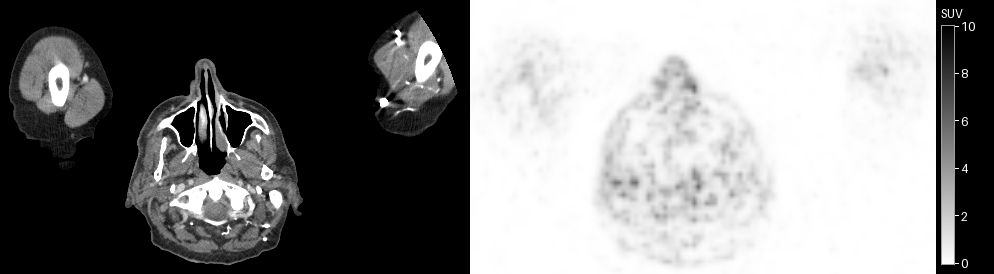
FDG PET/CT, transverse slice; left: CT; right: PET, darker meaning more uptake.
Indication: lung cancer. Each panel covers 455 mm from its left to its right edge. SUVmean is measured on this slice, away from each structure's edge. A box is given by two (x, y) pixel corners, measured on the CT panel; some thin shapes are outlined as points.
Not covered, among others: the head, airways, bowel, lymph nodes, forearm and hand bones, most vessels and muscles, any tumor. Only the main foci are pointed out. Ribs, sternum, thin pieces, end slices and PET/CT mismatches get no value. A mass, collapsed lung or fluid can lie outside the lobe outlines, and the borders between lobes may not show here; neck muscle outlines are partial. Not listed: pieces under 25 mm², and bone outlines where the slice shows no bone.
Level of the upper cervical spine.
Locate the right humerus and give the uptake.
At (49, 62)-(68, 105); mean SUV 1.2.
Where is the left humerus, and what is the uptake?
At (415, 40)-(440, 82); mean SUV 0.7.
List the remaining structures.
Cervical vertebrae (parts of two levels): outline (214, 179) (246, 190) (241, 206) (233, 207) (227, 190) (219, 184) (211, 184) (204, 190) (206, 195) (201, 199) (199, 210) (170, 204) (184, 191) and (210, 185)-(221, 198) and (247, 196)-(253, 209) and (205, 219)-(224, 224); mean SUV 2.3
A focus of increased uptake lies at the level of the upper neck, over 4 cm in front of the spine, near the midline, at (211, 74)-(227, 93); SUV up to 5.8 here. There is a focus of increased uptake at the level of the upper neck, near the midline, next to the spine (SUV up to 5.8 here), at (222, 168)-(232, 189). Focal uptake at the level of the upper neck, far right of the midline, at (159, 176)-(169, 187): SUV up to 5.6 here. A focus of increased uptake lies at the level of the upper neck, far right of the midline, at (139, 179)-(152, 188); SUV up to 5.2 here. There is a focus of increased uptake at the level of the upper neck, over 4 cm in front of the spine (SUV up to 3.6 here), at (185, 80)-(196, 90). Uptake next to a vertebra can come from degenerative change or muscle, though infection, inflammation or a tumor can look alike.